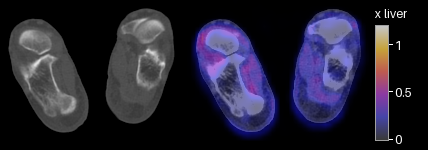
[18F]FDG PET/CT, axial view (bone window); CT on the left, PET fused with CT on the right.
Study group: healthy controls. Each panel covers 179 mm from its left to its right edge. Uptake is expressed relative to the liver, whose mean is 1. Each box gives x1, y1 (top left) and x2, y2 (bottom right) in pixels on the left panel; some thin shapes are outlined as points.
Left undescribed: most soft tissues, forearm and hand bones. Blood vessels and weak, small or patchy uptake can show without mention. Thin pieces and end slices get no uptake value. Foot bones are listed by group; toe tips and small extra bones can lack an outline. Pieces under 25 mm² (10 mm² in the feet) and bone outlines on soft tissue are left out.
Ankle or foot level.
| Structure | Location | Uptake |
|---|---|---|
| left tarsal bones | x1=122 y1=17 x2=165 y2=91 | mean uptake 0.1 times the liver's |
| right tarsal bones | x1=18 y1=28 x2=76 y2=115 | mean uptake 0.2 times the liver's |